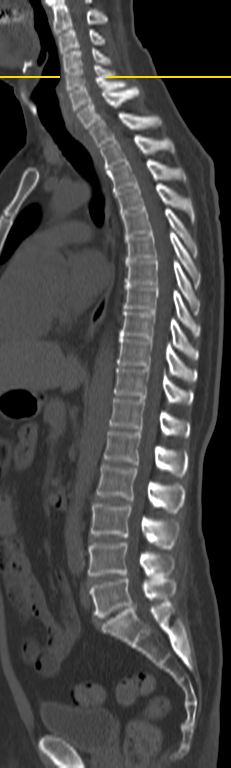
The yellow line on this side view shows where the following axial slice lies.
The line crosses the C5 vertebral body.
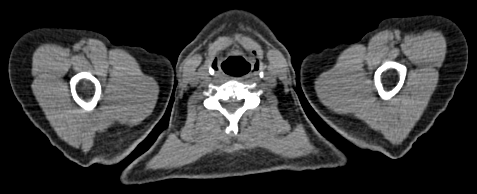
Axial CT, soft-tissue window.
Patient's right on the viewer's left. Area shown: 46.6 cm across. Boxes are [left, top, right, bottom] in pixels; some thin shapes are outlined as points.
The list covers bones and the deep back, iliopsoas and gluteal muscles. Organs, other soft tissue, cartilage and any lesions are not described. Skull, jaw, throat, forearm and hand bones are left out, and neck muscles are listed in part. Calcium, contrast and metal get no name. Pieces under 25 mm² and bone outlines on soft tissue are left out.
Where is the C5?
At [204, 82, 261, 133].
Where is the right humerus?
At [71, 71, 100, 111].
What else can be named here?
Left paraspinal muscles (part): [244, 125, 255, 138]
Left humerus: [375, 61, 405, 99]